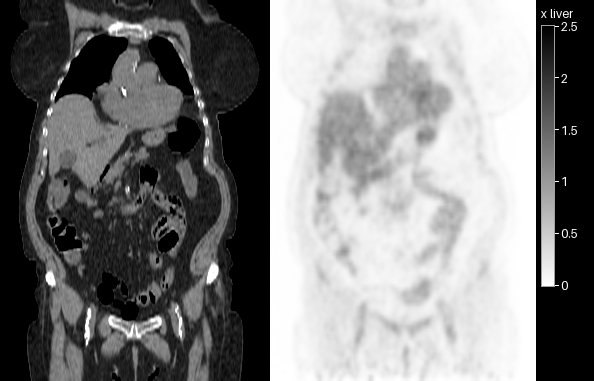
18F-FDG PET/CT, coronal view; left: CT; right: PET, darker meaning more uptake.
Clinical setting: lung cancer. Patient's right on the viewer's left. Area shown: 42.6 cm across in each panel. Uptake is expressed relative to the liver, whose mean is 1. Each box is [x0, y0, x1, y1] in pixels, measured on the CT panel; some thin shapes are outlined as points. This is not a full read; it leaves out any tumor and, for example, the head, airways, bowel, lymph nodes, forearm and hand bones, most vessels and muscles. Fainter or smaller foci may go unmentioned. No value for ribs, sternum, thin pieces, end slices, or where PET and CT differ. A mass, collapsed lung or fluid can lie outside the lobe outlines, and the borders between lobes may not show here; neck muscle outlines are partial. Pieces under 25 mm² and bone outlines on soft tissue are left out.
The plane lies in the front part of the trunk.
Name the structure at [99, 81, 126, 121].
Right atrium, about 0.7 x liver.
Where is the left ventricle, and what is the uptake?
At [151, 87, 176, 118]; about 0.9 x liver.
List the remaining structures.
Sternum: [115, 22, 146, 36]
Aorta: [111, 50, 137, 86]; about 0.8 x liver
Left ribs: [180, 56, 183, 61] and [187, 72, 191, 77] and [193, 87, 198, 93] and [199, 100, 202, 108] and [203, 119, 207, 124] and [205, 137, 208, 146] and [204, 156, 208, 165]
Gallbladder: [60, 150, 76, 168]; about 0.5 x liver
Upper lobe of the left lung: [149, 37, 192, 93]; about 0.2 x liver
Right ventricle: [125, 97, 159, 127]; about 0.8 x liver
Left pubis: [135, 315, 161, 336]; about 0.6 x liver
Right pubis: [108, 315, 132, 336]; about 0.7 x liver
Right iliac bone: [46, 272, 54, 286]
Pancreas: outline 128,150 130,155 121,162 123,168 118,177 114,177 111,183 105,183 106,175 114,165 114,162 120,159 121,156 124,156 and [135, 150, 148, 161]
Left external iliac or femoral artery: outline 172,300 172,302 176,303 178,306 184,325 184,333 182,336 180,333 177,312 174,308 172,308 171,305
Left external iliac or femoral vein: [169, 306, 179, 333]
Right iliopsoas muscle: [59, 284, 83, 324]; about 0.3 x liver
Left iliopsoas muscle: [185, 275, 204, 318]; about 0.3 x liver
Heart muscle: [140, 84, 181, 124]; about 1.1 x liver
Stomach with its contents: [141, 128, 165, 146]; about 1.0 x liver
Left iliac bone: [207, 262, 217, 283]
Right external iliac or femoral vein: [90, 309, 96, 330]
Right ventricular outflow tract where it becomes the main pulmonary artery: [137, 62, 155, 90]; about 0.8 x liver
Liver: [48, 94, 131, 183]; here 1.0 times the whole liver's mean
Right external iliac or femoral artery: [85, 303, 92, 336]
Upper lobe of the right lung: [68, 34, 126, 80]; about 0.2 x liver
Right ribs: [87, 34, 91, 40] and [75, 50, 79, 55] and [66, 62, 69, 71] and [58, 78, 62, 86] and [51, 91, 55, 99] and [47, 109, 51, 115] and [43, 128, 46, 136] and [43, 150, 46, 155]
Middle lobe of the right lung: [55, 75, 103, 99]; about 0.3 x liver